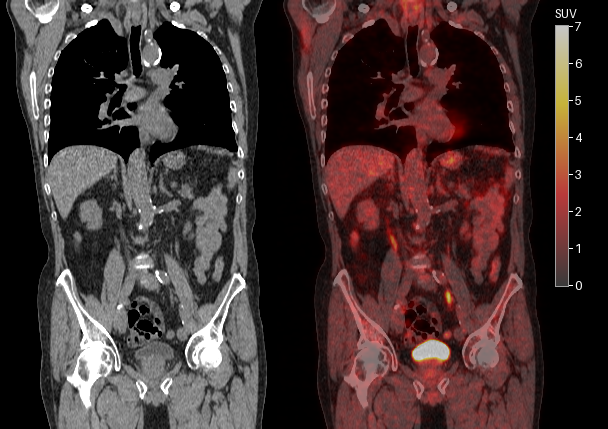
18F-FDG PET/CT, coronal reformat; CT on the left, PET fused with CT on the right.
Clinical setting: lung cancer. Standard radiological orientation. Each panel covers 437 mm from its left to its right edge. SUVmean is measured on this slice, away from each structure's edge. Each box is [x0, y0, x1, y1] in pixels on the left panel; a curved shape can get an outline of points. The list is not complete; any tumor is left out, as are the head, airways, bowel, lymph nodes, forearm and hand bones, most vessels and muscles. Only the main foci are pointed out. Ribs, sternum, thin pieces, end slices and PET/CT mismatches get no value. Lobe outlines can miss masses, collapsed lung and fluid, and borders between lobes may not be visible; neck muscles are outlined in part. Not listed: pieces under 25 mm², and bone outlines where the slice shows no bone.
The plane lies in the middle of the trunk.
Anatomy and uptake:
Left adrenal gland: outline 161,172 161,181 165,185 166,190 171,193 171,196 168,196 165,192 161,192 159,190 159,174
Right adrenal gland: [109, 167, 116, 181]
Urinary bladder: [135, 343, 172, 361]; peak above SUV 7, the top of the scale
Right kidney: [79, 199, 101, 229]; SUVmean 1.9
Liver: [48, 144, 116, 218]; SUVmean 1.8
Left lower lobe: [149, 88, 237, 160]; SUVmean 0.4
Right lower lobe: [48, 94, 138, 160] and [112, 111, 128, 119] and [127, 105, 134, 108]; SUVmean 0.3
Left upper lobe: [153, 22, 226, 111]; SUVmean 0.3
Right upper lobe: [51, 21, 127, 96]; SUVmean 0.3
Pancreas: [178, 184, 193, 198]; SUVmean 1.4
Spleen: [197, 144, 207, 149]
Stomach: [162, 150, 184, 169]; SUVmean 2.4
Right thyroid lobe: [124, 15, 129, 27]
Myocardium: [171, 129, 174, 132]
Left atrium: [136, 103, 169, 134]; SUVmean 1.3
Aorta: [127, 146, 153, 228] and [143, 47, 158, 63]; SUVmean 1.4
Left iliac artery: [155, 270, 168, 284] and [178, 305, 188, 329]; SUVmean 1.4
Right iliac artery: [114, 303, 121, 327]
Left iliac vein: [147, 274, 158, 289]
Left external iliac vein: [177, 326, 187, 340]; SUVmean 0.9
Right iliac vein: [119, 274, 135, 302] and [117, 311, 126, 332]; SUVmean 1.0
Inferior vena cava: [129, 268, 134, 271]
Portal and splenic vein: [171, 182, 176, 186]
Pulmonary artery: [123, 88, 143, 100] and [152, 71, 167, 83]; SUVmean 1.1
Left gluteus medius: [238, 294, 252, 346]; SUVmean 1.0
Right gluteus medius: [49, 287, 67, 368]; SUVmean 0.9
Left gluteus minimus: [225, 300, 240, 351]; SUVmean 0.8
Right gluteus minimus: [65, 302, 81, 362]; SUVmean 1.0
Left iliopsoas: outline 166,257 171,257 177,262 191,288 193,299 198,307 203,303 212,302 219,293 220,288 228,281 223,301 219,303 215,312 204,325 196,331 190,329 188,318 181,306 177,290 173,286 and [208, 362, 229, 389]; SUVmean 0.8
Right iliopsoas: outline 112,249 116,249 121,259 122,274 119,293 110,323 108,327 103,327 82,306 73,285 81,302 84,301 84,296 92,296 99,300 107,260 and [90, 390, 95, 398]; SUVmean 0.8
Left ilium and acetabulum: outline 233,274 240,274 244,284 227,305 226,316 221,326 222,340 219,341 217,346 203,347 202,351 201,349 196,356 198,362 196,366 194,364 191,368 185,361 185,348 188,341 192,333 197,332 208,323 220,303 224,301; SUVmean 1.2
Left pubic bone: [161, 378, 171, 394]; SUVmean 1.4
Right ilium and acetabulum: outline 65,268 69,270 74,293 81,306 99,322 111,337 119,360 118,370 115,370 114,360 112,359 111,361 111,358 107,357 102,351 82,351 80,345 84,333 82,332 80,318 65,288 60,282 57,282 59,275; SUVmean 1.3
Right pubic bone: [136, 380, 146, 398]
Left clavicle: [170, 2, 179, 12]
Right clavicle: [81, 4, 91, 12]
Left femur: [200, 347, 221, 368]; SUVmean 0.4
Right femur: [67, 347, 111, 407]; SUVmean 0.8
Right humerus: [25, 0, 58, 21]; SUVmean 0.4
Right scapula: [30, 71, 37, 117]
Vertebrae (parts of two levels): [136, 253, 146, 258] and [136, 264, 148, 269]
Right ribs: [86, 21, 95, 27] and [65, 36, 75, 42] and [54, 51, 59, 59] and [48, 67, 52, 76] and [45, 84, 50, 93] and [44, 99, 50, 108] and [44, 116, 48, 126] and [44, 131, 48, 141] and [44, 154, 47, 166] and [45, 184, 48, 194] and [51, 212, 55, 218]
Left ribs: [172, 21, 184, 27] and [197, 32, 205, 38] and [213, 47, 219, 53] and [223, 64, 227, 72] and [227, 82, 232, 91] and [229, 101, 235, 111] and [231, 122, 237, 134] and [238, 146, 242, 156] and [239, 170, 242, 177] and [237, 195, 240, 201]
There is a focus of increased uptake in the lower neck, near the midline (peak SUV 3.6 in this picture), at [124, 0, 142, 12].
Further areas of uptake in the abdomen or pelvis: [169, 292, 172, 301]; peak SUV 5.8 in this picture.